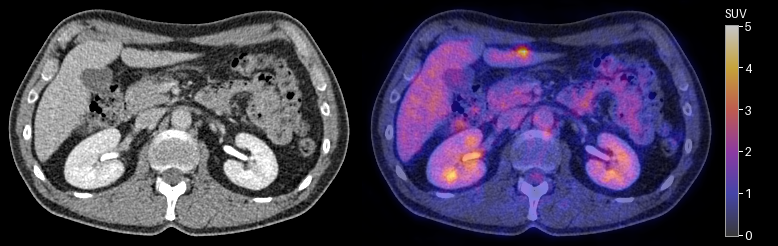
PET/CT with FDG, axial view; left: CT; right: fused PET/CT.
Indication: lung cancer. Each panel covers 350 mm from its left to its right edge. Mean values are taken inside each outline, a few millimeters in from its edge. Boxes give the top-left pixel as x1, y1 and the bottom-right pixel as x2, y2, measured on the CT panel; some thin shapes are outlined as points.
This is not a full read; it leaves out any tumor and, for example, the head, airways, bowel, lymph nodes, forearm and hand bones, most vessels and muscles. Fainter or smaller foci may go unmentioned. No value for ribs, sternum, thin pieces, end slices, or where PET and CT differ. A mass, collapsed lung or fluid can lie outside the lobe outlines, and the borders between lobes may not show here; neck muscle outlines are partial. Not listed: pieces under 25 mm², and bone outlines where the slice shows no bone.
Abdomen.
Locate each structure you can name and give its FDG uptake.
Gallbladder, x1=81 y1=68 x2=111 y2=91, SUVmean 1.6. The left kidney is at x1=223 y1=132 x2=277 y2=190, SUVmean 2.3. Right kidney x1=64 y1=128 x2=123 y2=188: SUVmean 2.3. Liver outline 112,40 119,42 123,49 188,52 197,56 173,64 134,67 126,64 118,54 105,67 83,70 80,81 88,89 85,111 79,124 59,147 41,161 35,151 35,115 44,91 57,76 64,57 75,46: SUVmean 2.0. Pancreas x1=126 y1=80 x2=168 y2=110: SUVmean 1.7. The aorta is at x1=171 y1=109 x2=191 y2=128, SUVmean 1.6. Inferior vena cava, x1=135 y1=108 x2=162 y2=127, SUVmean 1.6. The left deep back muscles are at x1=178 y1=189 x2=256 y2=225, SUVmean 0.7. Right deep back muscles, x1=83 y1=189 x2=165 y2=222, SUVmean 0.7. The left psoas is at x1=200 y1=151 x2=205 y2=174. The right psoas is at x1=137 y1=152 x2=146 y2=176. Vertebrae (parts of two levels): x1=157 y1=129 x2=188 y2=139 and x1=160 y1=182 x2=185 y2=219. Right ribs at x1=29 y1=89 x2=37 y2=101 and x1=24 y1=125 x2=29 y2=137 and x1=34 y1=166 x2=43 y2=179 and x1=75 y1=192 x2=89 y2=196. The left ribs are at x1=321 y1=103 x2=328 y2=114 and x1=323 y1=138 x2=328 y2=151 and x1=300 y1=175 x2=311 y2=188 and x1=255 y1=197 x2=271 y2=201.